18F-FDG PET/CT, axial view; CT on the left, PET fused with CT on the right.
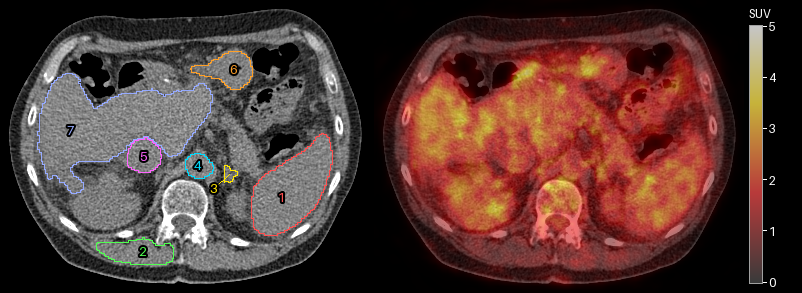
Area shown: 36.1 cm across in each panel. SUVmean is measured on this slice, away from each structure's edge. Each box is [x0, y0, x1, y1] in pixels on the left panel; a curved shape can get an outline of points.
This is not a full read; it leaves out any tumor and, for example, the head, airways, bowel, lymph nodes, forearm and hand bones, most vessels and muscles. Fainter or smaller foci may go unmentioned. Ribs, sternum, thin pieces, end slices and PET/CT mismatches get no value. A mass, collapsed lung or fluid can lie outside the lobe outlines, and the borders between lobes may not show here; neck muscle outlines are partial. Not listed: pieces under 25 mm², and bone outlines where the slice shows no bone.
Abdomen.
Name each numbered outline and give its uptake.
1: spleen, mean SUV 2.3
2: right paraspinal muscles, mean SUV 0.8
3: left adrenal
4: aorta, mean SUV 1.9
5: IVC, mean SUV 2.0
6: stomach with its contents, mean SUV 2.0
7: liver, mean SUV 2.5
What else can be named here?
Left kidney: [227, 190, 246, 219]; mean SUV 1.9
Right kidney: [71, 173, 140, 229]; mean SUV 2.4
Pancreas: [221, 111, 260, 176]; mean SUV 2.0
Portal or splenic vein: [161, 85, 173, 93]
Left paraspinal muscles: [190, 242, 269, 269]; mean SUV 1.1
Vertebrae (parts of two levels): [156, 180, 207, 247] and [168, 233, 178, 238]; mean SUV 2.4
Right ribs: [28, 103, 35, 124] and [27, 163, 36, 184] and [59, 216, 76, 230] and [116, 231, 130, 236]
Left ribs: [327, 74, 337, 90] and [336, 116, 341, 133] and [328, 171, 340, 193] and [291, 223, 309, 236] and [230, 239, 249, 246]